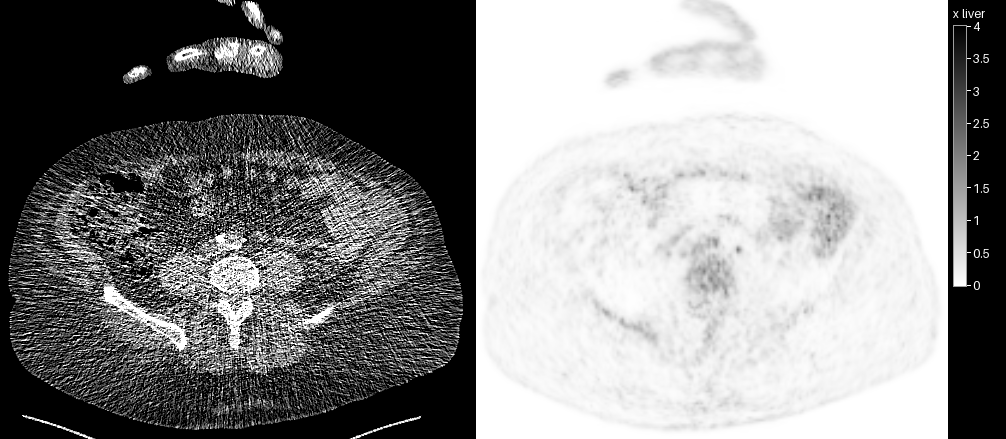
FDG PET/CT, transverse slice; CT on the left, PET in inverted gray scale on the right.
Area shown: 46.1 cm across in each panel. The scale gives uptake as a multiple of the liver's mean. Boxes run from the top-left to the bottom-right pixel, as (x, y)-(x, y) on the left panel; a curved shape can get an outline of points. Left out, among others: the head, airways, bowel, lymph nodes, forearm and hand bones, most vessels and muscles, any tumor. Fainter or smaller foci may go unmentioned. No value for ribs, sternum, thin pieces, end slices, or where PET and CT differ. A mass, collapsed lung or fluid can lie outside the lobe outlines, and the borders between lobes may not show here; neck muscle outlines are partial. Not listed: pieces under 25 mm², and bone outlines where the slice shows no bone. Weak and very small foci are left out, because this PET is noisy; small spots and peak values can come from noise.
Lower abdomen, at the iliac crests.
Outlined structures:
- Left common iliac artery: (234, 240)-(241, 246)
- Right common iliac artery: (217, 233)-(231, 245)
- Left deep back muscles: (245, 314)-(302, 370); mean uptake 0.3 times the liver's
- Right deep back muscles: (189, 314)-(228, 370); mean uptake 0.3 times the liver's
- Right gluteus medius: (101, 309)-(168, 348); mean uptake 0.2 times the liver's
- Left psoas: (263, 250)-(301, 292); mean uptake 0.2 times the liver's
- Right psoas: (161, 255)-(207, 297); mean uptake 0.1 times the liver's
- Right iliacus: (152, 310)-(165, 317)
- Left ilium: (303, 307)-(332, 323)
- Right ilium: outline (105, 286) (113, 286) (125, 300) (145, 313) (183, 329) (183, 348) (179, 349) (167, 336) (108, 302) (104, 296); mean uptake 0.7 times the liver's
- Vertebra: (210, 257)-(258, 291) and (218, 300)-(251, 348); mean uptake 1.1 times the liver's